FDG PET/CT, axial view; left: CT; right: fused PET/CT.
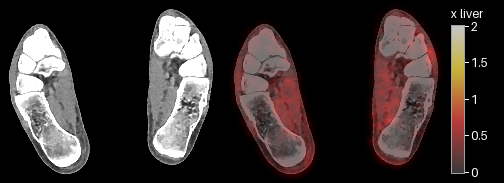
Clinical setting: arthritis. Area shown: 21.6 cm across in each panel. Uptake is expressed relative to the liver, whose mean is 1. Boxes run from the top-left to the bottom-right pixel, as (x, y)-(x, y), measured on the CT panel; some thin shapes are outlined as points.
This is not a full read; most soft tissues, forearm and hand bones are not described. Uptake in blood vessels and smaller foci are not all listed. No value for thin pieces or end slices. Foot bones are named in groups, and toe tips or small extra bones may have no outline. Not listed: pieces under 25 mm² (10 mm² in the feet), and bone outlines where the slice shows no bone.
The slice passes through the ankles or feet.
| Structure | Location | Uptake |
|---|---|---|
| left metatarsals | (178, 17)-(186, 21) | - |
| left tarsal bones | (154, 14)-(210, 157) | about 0.1 x liver |
| right tarsal bones | (15, 26)-(80, 166) | about 0.1 x liver |